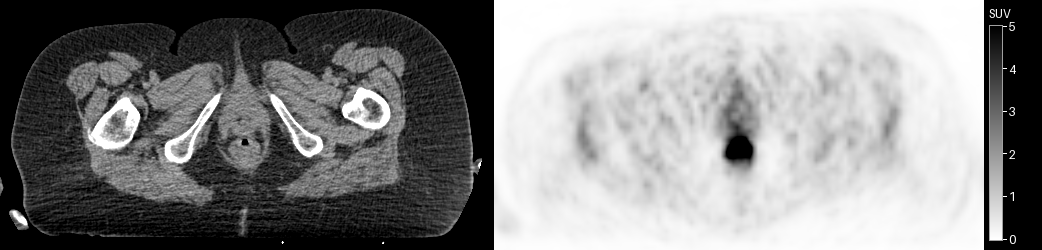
18F-FDG PET/CT, axial view; CT on the left, PET in inverted gray scale on the right.
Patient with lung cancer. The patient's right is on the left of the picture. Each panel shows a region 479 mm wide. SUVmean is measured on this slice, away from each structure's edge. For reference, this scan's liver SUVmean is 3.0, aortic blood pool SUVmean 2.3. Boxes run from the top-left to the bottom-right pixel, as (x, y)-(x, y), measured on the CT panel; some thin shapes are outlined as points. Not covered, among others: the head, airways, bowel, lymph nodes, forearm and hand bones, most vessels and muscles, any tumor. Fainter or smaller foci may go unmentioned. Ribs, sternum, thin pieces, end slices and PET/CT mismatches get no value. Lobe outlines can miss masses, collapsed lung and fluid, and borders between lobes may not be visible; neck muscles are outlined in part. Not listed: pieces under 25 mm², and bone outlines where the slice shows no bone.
The slice passes through the pelvis.
Left gluteus maximus (285, 142)-(396, 196): SUVmean 0.8. Right gluteus maximus, (94, 154)-(209, 201), SUVmean 0.8. The right iliopsoas is at (130, 96)-(136, 101). Left inferior pubic (ischiopubic) ramus and ischium outline (270, 94) (281, 100) (303, 130) (321, 139) (318, 153) (307, 156) (297, 149) (287, 125) (270, 101): SUVmean 0.8. Right inferior pubic (ischiopubic) ramus and ischium outline (216, 94) (219, 94) (218, 102) (196, 134) (187, 161) (170, 161) (165, 155) (168, 140) (186, 133): SUVmean 0.7. Left femur, (343, 88)-(390, 130), SUVmean 0.7. Right femur, (88, 98)-(139, 149), SUVmean 0.9.
Further areas of uptake in the abdomen or pelvis: (232, 135)-(257, 159); peak above SUV 5, the top of the scale.